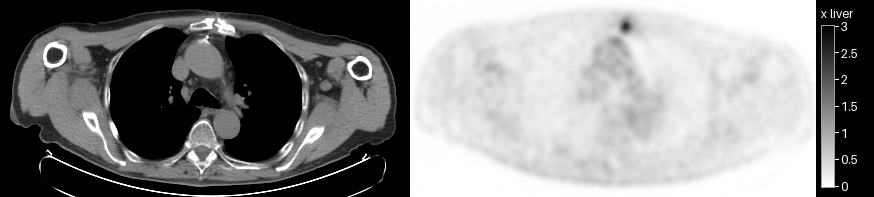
18F-FDG PET/CT, axial view; left: CT; right: PET, darker meaning more uptake.
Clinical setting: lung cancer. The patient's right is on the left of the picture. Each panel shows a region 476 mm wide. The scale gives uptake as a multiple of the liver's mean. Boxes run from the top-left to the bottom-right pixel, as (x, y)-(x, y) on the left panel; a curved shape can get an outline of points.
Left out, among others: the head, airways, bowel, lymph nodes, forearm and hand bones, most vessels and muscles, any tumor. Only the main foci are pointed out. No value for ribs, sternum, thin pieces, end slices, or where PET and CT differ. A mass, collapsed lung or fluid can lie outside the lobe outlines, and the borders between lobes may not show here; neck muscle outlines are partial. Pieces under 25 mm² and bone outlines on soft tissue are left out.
The slice passes through the chest.
[{"structure": "left lower lobe", "location": "(225, 126)-(284, 161)", "uptake": "mean uptake 0.3 times the liver's"}, {"structure": "right lower lobe", "location": "outline (196, 108) (196, 120) (188, 127) (186, 135) (174, 152) (164, 157) (144, 157) (159, 151) (166, 139) (165, 132)"}, {"structure": "left upper lobe", "location": "(226, 35)-(301, 140)", "uptake": "mean uptake 0.2 times the liver's"}, {"structure": "right upper lobe", "location": "(111, 28)-(195, 157)", "uptake": "mean uptake 0.3 times the liver's"}, {"structure": "aorta", "location": "(185, 41)-(223, 77) and (213, 109)-(239, 139)", "uptake": "mean uptake 0.8 times the liver's"}, {"structure": "left deep back muscles", "location": "(206, 164)-(232, 177)", "uptake": "mean uptake 0.5 times the liver's"}, {"structure": "right deep back muscles", "location": "(172, 163)-(197, 176)"}, {"structure": "left humerus", "location": "(348, 56)-(371, 79)", "uptake": "mean uptake 0.2 times the liver's"}, {"structure": "right humerus", "location": "(43, 42)-(66, 67)", "uptake": "mean uptake 0.2 times the liver's"}, {"structure": "left scapula", "location": "outline (316, 126) (323, 128) (320, 135) (313, 141) (304, 144) (287, 167) (278, 170) (277, 168) (291, 160) (309, 131)"}, {"structure": "right scapula", "location": "outline (84, 112) (94, 113) (108, 151) (115, 158) (124, 161) (124, 164) (119, 163) (109, 155) (102, 138) (85, 121)"}, {"structure": "sternum", "location": "(191, 17)-(234, 34)"}, {"structure": "vertebrae (parts of two levels)", "location": "(188, 121)-(216, 148) and (188, 151)-(197, 159) and (206, 152)-(215, 160) and (188, 156)-(215, 172)", "uptake": "mean uptake 0.6 times the liver's"}, {"structure": "right ribs", "location": "(141, 27)-(157, 37) and (105, 89)-(109, 105) and (110, 122)-(117, 138) and (160, 143)-(188, 165) and (126, 151)-(140, 162)"}, {"structure": "left ribs", "location": "(267, 36)-(283, 50) and (297, 66)-(305, 79) and (302, 93)-(307, 108) and (294, 121)-(302, 135) and (280, 143)-(292, 157) and outline (219, 146) (221, 151) (230, 159) (263, 165) (258, 168) (235, 167) (224, 159) (216, 149)"}]
There is a focus of increased uptake at the edge of the sternum (peak uptake 2.5 times the liver's mean), at (211, 23)-(218, 32).